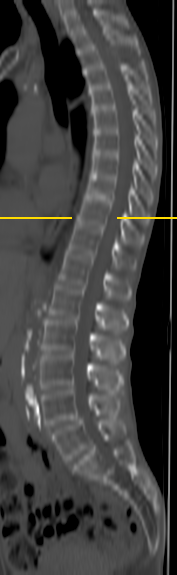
The yellow line on this side view shows where the following axial slice lies.
Level: T10.
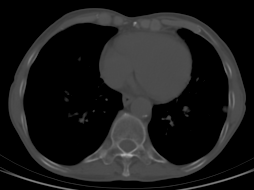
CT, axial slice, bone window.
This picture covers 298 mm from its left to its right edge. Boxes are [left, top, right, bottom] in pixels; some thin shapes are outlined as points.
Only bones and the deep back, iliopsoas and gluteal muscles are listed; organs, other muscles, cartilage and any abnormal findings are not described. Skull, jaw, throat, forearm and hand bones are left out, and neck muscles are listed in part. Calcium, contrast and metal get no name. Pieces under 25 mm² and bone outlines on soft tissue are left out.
[{"structure": "part of T9", "location": "[123, 161, 129, 175]"}, {"structure": "T10 vertebra", "location": "[103, 114, 149, 164]"}, {"structure": "left 5th rib", "location": "[197, 28, 215, 44]"}, {"structure": "left 6th rib", "location": "[224, 63, 231, 78]"}, {"structure": "left 7th rib", "location": "[229, 93, 234, 109]"}, {"structure": "left 8th rib", "location": "[219, 124, 227, 142]"}, {"structure": "left 9th rib", "location": "[182, 159, 203, 171]"}, {"structure": "left 10th rib", "location": "[146, 146, 165, 163]"}, {"structure": "right 6th rib", "location": "[27, 53, 36, 66]"}, {"structure": "right 7th rib", "location": "[19, 81, 25, 97]"}, {"structure": "right 8th rib", "location": "[21, 114, 27, 135]"}, {"structure": "right 9th rib", "location": "[41, 157, 65, 171]"}, {"structure": "right 10th rib", "location": "[85, 142, 109, 161]"}, {"structure": "left deep back muscles", "location": "[130, 162, 170, 176]"}, {"structure": "right deep back muscles", "location": "[86, 162, 121, 175]"}]